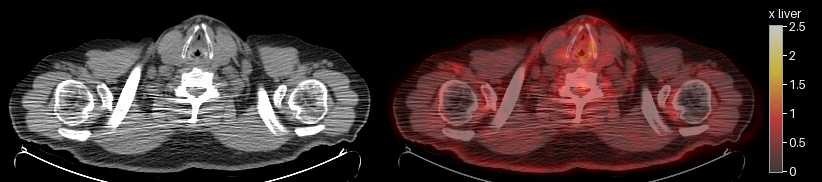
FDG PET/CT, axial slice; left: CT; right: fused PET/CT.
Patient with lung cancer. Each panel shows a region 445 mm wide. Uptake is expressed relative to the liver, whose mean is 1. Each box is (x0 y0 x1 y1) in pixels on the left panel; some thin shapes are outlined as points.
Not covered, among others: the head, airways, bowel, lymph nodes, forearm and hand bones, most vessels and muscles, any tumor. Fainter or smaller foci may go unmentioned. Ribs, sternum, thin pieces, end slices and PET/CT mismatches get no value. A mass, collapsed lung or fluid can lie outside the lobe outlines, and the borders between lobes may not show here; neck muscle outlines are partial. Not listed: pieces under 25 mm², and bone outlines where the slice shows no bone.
Lower neck.
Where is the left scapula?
At (295 124 322 135) and (274 86 285 105).
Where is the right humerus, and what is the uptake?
At (54 80 93 125); mean uptake 0.2 times the liver's.
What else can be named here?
Right scapula: (60 128 89 139) and (99 85 113 111)
Right clavicle: outline 137,69 138,79 130,104 120,121 112,127 109,124 111,112 132,73; mean uptake 0.3 times the liver's
Left humerus: (288 80 327 124); mean uptake 0.1 times the liver's
Right deep back muscles (part): (165 102 186 122); mean uptake 0.5 times the liver's
Left clavicle: (259 92 284 132); mean uptake 0.3 times the liver's
Left deep back muscles (part): (201 102 220 125); mean uptake 0.6 times the liver's
Cervical vertebrae (parts of two levels): (183 70 207 79) and outline 207,74 211,75 212,85 226,85 216,89 217,96 203,101 197,108 195,121 189,122 192,104 181,101 180,99 185,98 176,95 169,84 180,86 183,77 197,80